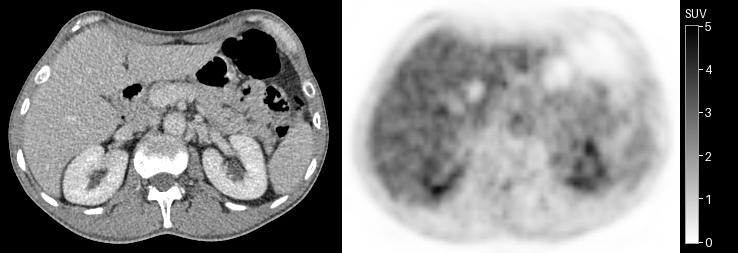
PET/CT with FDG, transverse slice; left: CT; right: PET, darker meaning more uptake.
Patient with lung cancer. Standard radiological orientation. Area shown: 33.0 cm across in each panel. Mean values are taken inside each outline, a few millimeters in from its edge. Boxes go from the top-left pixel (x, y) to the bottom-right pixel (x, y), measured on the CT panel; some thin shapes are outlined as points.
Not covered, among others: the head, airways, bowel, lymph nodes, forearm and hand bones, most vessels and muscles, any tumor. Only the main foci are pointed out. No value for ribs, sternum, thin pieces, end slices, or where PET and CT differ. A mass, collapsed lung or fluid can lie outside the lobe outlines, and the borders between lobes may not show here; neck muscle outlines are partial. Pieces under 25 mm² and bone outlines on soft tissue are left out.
Abdominal level.
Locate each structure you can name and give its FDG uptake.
The gallbladder is at (110, 98) to (117, 103). The left kidney is at (203, 135) to (266, 198), mean SUV 2.9, similar to the liver. Right kidney, (62, 144) to (128, 203), mean SUV 3.0, similar to the liver. Liver (24, 29) to (220, 195): mean SUV 2.7. Pancreas outline (161, 83) (197, 84) (217, 99) (217, 105) (211, 114) (204, 114) (194, 97) (184, 95) (174, 86) (156, 89) (149, 97) (150, 90) and (235, 121) to (274, 145): mean SUV 2.0, below the liver. Spleen (269, 123) to (312, 192): mean SUV 1.9, below the liver. The stomach with its contents is at (192, 53) to (237, 102), mean SUV 0.8, well below the liver. Aorta, (164, 113) to (185, 134), mean SUV 2.6, similar to the liver. IVC (126, 112) to (154, 131): mean SUV 2.4, similar to the liver. Portal or splenic vein (150, 87) to (183, 106): mean SUV 1.8, below the liver. Left paraspinal muscles, (173, 193) to (249, 231), mean SUV 0.9. Right paraspinal muscles (87, 201) to (160, 231): mean SUV 0.9. The left psoas muscle is at (190, 152) to (200, 176). The right psoas muscle is at (127, 169) to (136, 185). Vertebra (135, 153) to (186, 177) and (149, 187) to (180, 226): mean SUV 1.3. Right ribs at (35, 66) to (48, 82) and (21, 98) to (29, 112) and (18, 149) to (25, 168) and (42, 193) to (55, 205) and (84, 207) to (100, 212). The left ribs are at (303, 81) to (314, 94) and (313, 112) to (319, 126) and (306, 159) to (315, 177) and (272, 196) to (286, 206) and (226, 203) to (245, 209).
Increased uptake in or close to the right kidney lies at (91, 187) to (99, 192); SUV up to 4.7 here.